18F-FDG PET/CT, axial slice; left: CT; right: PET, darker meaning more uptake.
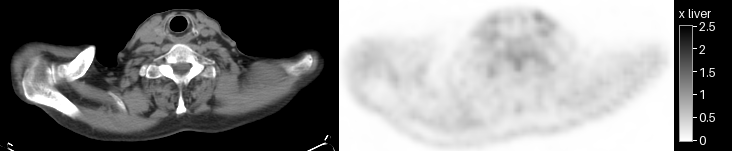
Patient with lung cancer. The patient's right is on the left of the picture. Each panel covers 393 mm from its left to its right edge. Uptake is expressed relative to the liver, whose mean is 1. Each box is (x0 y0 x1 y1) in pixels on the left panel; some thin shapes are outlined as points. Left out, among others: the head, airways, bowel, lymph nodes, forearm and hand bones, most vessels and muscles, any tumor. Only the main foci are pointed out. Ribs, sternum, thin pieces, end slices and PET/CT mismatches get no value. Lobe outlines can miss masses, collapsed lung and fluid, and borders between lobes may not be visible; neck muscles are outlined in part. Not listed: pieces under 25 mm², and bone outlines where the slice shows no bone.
The slice passes through the thoracic inlet.
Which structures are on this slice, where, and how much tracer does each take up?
[{"structure": "left thyroid lobe", "location": "(197 25 201 32)"}, {"structure": "right thyroid lobe", "location": "(156 27 163 36)"}, {"structure": "left deep back muscles", "location": "(188 80 210 106)", "uptake": "mean uptake 0.4 times the liver's"}, {"structure": "right deep back muscles", "location": "(151 81 173 109)", "uptake": "mean uptake 0.3 times the liver's"}, {"structure": "right clavicle", "location": "(51 50 91 82)", "uptake": "mean uptake 0.4 times the liver's"}, {"structure": "right scapula", "location": "(24 58 76 114)", "uptake": "mean uptake 0.2 times the liver's"}, {"structure": "vertebrae (parts of two levels)", "location": "(155 44 213 84) and (146 65 171 77) and (204 67 214 77) and (176 97 185 113)", "uptake": "mean uptake 0.9 times the liver's"}, {"structure": "right rib", "location": "(140 65 147 74)"}]